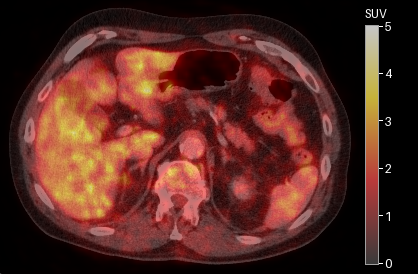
[18F]FDG PET/CT, axial slice; fused image.
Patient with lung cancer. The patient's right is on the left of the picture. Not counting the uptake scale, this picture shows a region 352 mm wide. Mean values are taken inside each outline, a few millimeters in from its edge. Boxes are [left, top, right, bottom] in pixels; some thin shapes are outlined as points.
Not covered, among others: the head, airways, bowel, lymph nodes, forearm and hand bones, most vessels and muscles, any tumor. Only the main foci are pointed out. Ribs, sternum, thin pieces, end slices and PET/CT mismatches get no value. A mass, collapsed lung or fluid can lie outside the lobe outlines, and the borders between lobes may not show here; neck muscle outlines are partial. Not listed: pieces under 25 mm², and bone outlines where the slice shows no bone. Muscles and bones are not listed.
Abdomen.
Outlined structures:
- Left adrenal gland: [222, 149, 233, 164]
- Right adrenal gland: [128, 159, 147, 176]
- Gallbladder: [60, 80, 107, 125]; SUVmean 2.1
- Left kidney: [233, 177, 249, 198]
- Liver: [36, 48, 179, 219]; SUVmean 2.5
- Pancreas: [225, 123, 255, 153] and [187, 99, 224, 116]; SUVmean 1.6
- Spleen: [263, 166, 316, 229]; SUVmean 2.0
- Stomach: [154, 48, 242, 98]; SUVmean 0.7; within 1 cm of its outline or inside it: peak SUV 4.3 in this picture
- Aorta: [180, 137, 204, 158]; SUVmean 1.6
- Inferior vena cava: [125, 142, 152, 158]; SUVmean 2.2
- Portal and splenic vein: [116, 125, 130, 136] and [219, 136, 227, 147]